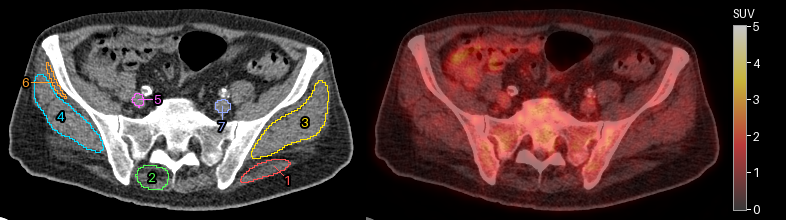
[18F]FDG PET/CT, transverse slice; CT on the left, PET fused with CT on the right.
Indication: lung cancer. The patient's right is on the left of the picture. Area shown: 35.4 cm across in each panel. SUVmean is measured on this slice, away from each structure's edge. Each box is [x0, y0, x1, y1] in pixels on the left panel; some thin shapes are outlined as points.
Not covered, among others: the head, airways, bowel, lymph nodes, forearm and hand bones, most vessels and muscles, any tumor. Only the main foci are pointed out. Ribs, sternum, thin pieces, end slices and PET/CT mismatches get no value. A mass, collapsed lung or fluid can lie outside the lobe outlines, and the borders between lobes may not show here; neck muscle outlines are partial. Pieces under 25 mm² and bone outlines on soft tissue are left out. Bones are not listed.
The slice passes through the pelvis.
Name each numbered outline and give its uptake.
1: left gluteus maximus, SUVmean about 0.5
2: right deep back muscles, SUVmean about 0.6
3: left gluteus medius, SUVmean about 1.0
4: right gluteus medius, SUVmean about 0.9
5: right iliac vein
6: right gluteus minimus
7: left iliac vein
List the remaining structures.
Left iliac artery: [220, 88, 228, 96]
Right iliac artery: [141, 86, 151, 95]
Left deep back muscles: [178, 168, 211, 192]; SUVmean about 0.7
Right gluteus maximus: [83, 160, 108, 178] and [47, 136, 70, 152]; SUVmean about 0.5
Left gluteus minimus: [297, 97, 305, 104]
Left iliopsoas: [229, 65, 300, 118]; SUVmean about 0.8
Right iliopsoas: [67, 63, 136, 112]; SUVmean about 1.0